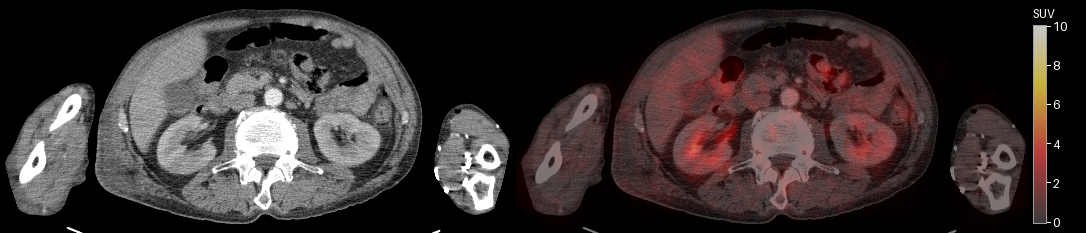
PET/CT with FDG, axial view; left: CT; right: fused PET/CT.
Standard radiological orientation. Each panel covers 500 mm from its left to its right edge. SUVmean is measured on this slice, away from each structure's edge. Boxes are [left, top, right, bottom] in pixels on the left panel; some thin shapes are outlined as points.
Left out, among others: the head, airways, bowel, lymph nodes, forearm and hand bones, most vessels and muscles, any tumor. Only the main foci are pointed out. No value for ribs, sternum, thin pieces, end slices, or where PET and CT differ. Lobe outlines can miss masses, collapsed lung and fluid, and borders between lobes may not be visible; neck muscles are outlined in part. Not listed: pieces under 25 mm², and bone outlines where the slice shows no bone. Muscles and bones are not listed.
The slice passes through the abdomen.
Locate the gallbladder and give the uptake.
At [164, 82, 194, 110]; SUVmean 1.2.
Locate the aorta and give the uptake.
At [264, 88, 282, 106]; SUVmean 1.5.
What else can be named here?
Right kidney: [157, 116, 216, 173]; SUVmean 2.2
Liver: [129, 33, 207, 152]; SUVmean 1.2
Inferior vena cava: [231, 93, 254, 109]; SUVmean 1.3
Left kidney: [314, 113, 380, 166]; SUVmean 1.7
Pancreas: [228, 71, 259, 92]; SUVmean 1.0
Increased uptake in or close to the right kidney lies at [176, 143, 180, 151]; peak SUV 4.4 in this picture.